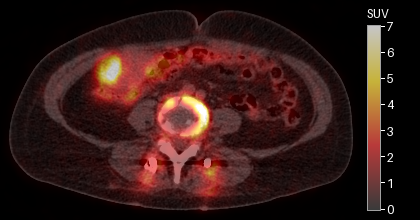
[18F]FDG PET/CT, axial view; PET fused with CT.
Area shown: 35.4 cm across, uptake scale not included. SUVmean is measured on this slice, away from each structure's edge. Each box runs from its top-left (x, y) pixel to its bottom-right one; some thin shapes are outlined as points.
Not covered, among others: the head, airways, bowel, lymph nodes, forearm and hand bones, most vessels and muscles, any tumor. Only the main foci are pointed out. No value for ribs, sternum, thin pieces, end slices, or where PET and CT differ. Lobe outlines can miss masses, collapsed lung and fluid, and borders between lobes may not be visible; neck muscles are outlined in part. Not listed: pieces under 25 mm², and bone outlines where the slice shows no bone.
The slice passes through the abdomen.
| Structure | Location | Uptake |
|---|---|---|
| liver | (112, 52) to (155, 87) | SUVmean about 2.0 |
| left common iliac artery | (196, 89) to (204, 99) | - |
| right common iliac artery | (182, 83) to (193, 93) | - |
| left deep back muscles | (184, 157) to (247, 194) | SUVmean about 1.4 |
| right deep back muscles | (111, 149) to (172, 188) | SUVmean about 1.3 |
| left psoas | (213, 108) to (240, 134) | SUVmean about 0.7 |
| right psoas | (130, 100) to (155, 131) | SUVmean about 0.7 |
| vertebrae (parts of two levels) | outline (174, 97) (193, 98) (206, 108) (207, 121) (198, 133) (181, 134) (190, 127) (188, 122) (196, 123) (199, 119) (192, 108) (184, 105) (168, 108) (159, 119) (159, 112) (165, 103) and (164, 123) to (172, 131) and (157, 140) to (164, 144) and outline (165, 143) (169, 143) (177, 155) (190, 146) (196, 149) (195, 154) (181, 166) (178, 182) (174, 181) (173, 162) (161, 150) (161, 146) | no mean, as the focus overlaps it |
Focal uptake at the edge of the spine, at (182, 95) to (208, 135): peak over SUV 7, where the scale ends. Focal uptake at the edge of the spine, at (166, 99) to (173, 106): peak SUV 5.1 in this picture.
Further areas of uptake in the abdomen or pelvis: (98, 56) to (121, 83); peak over SUV 7, where the scale ends.